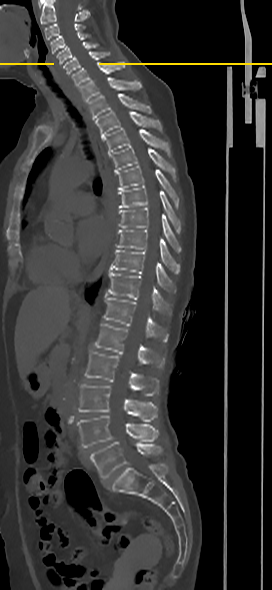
The yellow line on this side view shows where the following axial slice lies.
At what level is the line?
Level: C6.
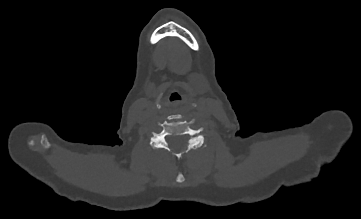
CT, axial slice, bone window.
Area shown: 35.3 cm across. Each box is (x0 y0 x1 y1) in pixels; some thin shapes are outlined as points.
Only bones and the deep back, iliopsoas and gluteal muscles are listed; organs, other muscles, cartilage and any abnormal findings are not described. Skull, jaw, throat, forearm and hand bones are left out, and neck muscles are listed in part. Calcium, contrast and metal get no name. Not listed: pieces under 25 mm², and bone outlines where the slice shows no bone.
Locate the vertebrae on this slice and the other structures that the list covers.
Labeled structures:
- C6 vertebra: (151 119 196 150) and (192 143 200 148)
- Part of C7: outline 197,136 205,137 205,147 200,142 188,149 180,165 183,182 177,182 175,181 178,170 177,162 169,151 180,154 186,150 190,139
- Right clavicle: (38 134 56 150)
- Right scapula: (23 137 36 148)
- Left deep back muscles (part): (186 153 208 179)
- Right deep back muscles (part): (149 157 172 177)